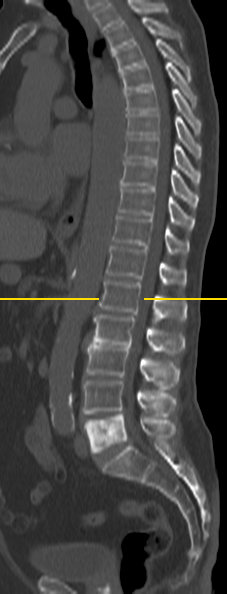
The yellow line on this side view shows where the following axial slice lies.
The line crosses the L1 vertebral body.
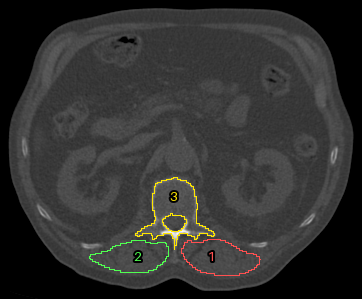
Transverse CT slice, bone window.
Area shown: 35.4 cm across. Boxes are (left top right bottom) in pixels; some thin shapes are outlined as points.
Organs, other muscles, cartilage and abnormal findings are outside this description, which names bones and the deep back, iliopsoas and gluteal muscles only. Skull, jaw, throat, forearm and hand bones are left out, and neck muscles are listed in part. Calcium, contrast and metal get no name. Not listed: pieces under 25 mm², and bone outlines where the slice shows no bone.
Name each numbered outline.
1: left deep back muscles
2: right deep back muscles
3: L1 vertebra
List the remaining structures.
Left 10th rib: (331 148 337 164)
Left 11th rib: (298 214 314 227)
Left 12th rib: (249 242 266 247)
Right 10th rib: (22 139 26 156)
Right 11th rib: (37 205 51 219)
Right 12th rib: (82 243 102 249)
Right psoas: (138 210 143 218)